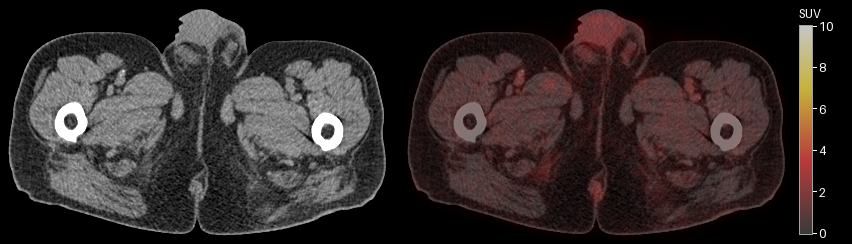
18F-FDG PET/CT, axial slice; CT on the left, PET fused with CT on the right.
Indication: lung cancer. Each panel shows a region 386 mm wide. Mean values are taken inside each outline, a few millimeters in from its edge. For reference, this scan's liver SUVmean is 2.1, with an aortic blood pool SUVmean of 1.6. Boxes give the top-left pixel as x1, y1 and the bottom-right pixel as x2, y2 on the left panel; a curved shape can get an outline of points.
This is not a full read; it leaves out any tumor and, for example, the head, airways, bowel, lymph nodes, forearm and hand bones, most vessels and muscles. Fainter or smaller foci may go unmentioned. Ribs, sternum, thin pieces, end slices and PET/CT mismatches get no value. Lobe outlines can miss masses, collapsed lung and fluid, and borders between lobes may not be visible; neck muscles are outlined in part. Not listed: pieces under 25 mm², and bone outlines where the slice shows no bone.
Upper thighs.
Outlined structures:
Left gluteus maximus: x1=301 y1=167 x2=347 y2=200; mean SUV 0.5
Right gluteus maximus: x1=51 y1=157 x2=141 y2=213; mean SUV 0.6
Left femur: x1=311 y1=113 x2=342 y2=150; mean SUV 0.6
Right femur: x1=55 y1=102 x2=86 y2=141; mean SUV 0.5